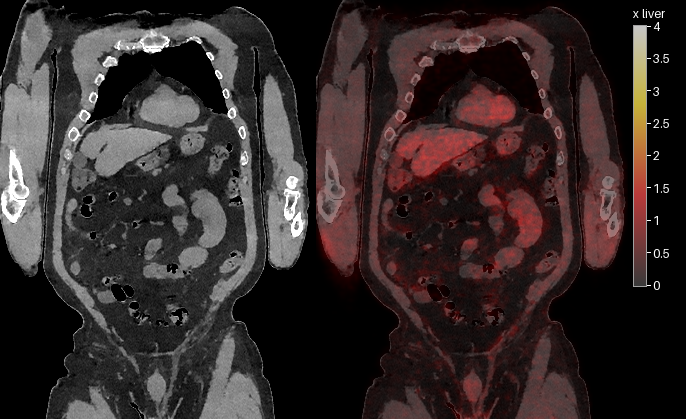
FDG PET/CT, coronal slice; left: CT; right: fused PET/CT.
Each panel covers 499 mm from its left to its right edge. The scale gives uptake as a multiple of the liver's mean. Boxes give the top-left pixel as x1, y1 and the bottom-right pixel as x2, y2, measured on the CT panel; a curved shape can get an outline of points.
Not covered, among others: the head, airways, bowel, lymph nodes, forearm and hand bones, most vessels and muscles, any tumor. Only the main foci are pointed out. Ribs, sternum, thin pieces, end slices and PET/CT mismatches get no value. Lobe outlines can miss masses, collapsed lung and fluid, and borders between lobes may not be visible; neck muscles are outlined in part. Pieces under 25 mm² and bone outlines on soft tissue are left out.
The plane lies in the front part of the trunk.
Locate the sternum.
At x1=138 y1=31 x2=167 y2=52.
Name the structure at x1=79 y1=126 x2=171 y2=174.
Liver, here 0.9 times the whole liver's mean.
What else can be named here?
Myocardium: x1=171 y1=94 x2=199 y2=122
Right ribs: x1=115 y1=41 x2=119 y2=48 and x1=103 y1=56 x2=115 y2=67 and x1=94 y1=74 x2=103 y2=84 and x1=89 y1=91 x2=97 y2=102 and x1=80 y1=110 x2=89 y2=120 and x1=68 y1=128 x2=78 y2=139
Left upper lobe: x1=152 y1=40 x2=226 y2=110; mean uptake 0.1 times the liver's
Right humerus: x1=9 y1=146 x2=28 y2=198; mean uptake 0.2 times the liver's
Left humerus: x1=286 y1=175 x2=298 y2=188; mean uptake 0.2 times the liver's
Left ventricle: x1=178 y1=99 x2=195 y2=118; mean uptake 1.0 times the liver's
Right upper lobe: x1=102 y1=50 x2=148 y2=83; mean uptake 0.1 times the liver's
Right middle lobe: x1=88 y1=81 x2=134 y2=119; mean uptake 0.1 times the liver's
Left ribs: x1=186 y1=36 x2=201 y2=43 and x1=206 y1=53 x2=213 y2=59 and x1=214 y1=70 x2=221 y2=79 and x1=222 y1=89 x2=228 y2=98 and x1=228 y1=109 x2=234 y2=118 and x1=238 y1=126 x2=245 y2=139 and x1=241 y1=151 x2=246 y2=164
Right ventricle: x1=141 y1=84 x2=184 y2=127; mean uptake 0.7 times the liver's
Gallbladder: x1=73 y1=153 x2=86 y2=165; mean uptake 0.6 times the liver's
Pancreas: x1=152 y1=168 x2=160 y2=174
Stomach: x1=135 y1=146 x2=168 y2=170 and x1=180 y1=133 x2=204 y2=153; mean uptake 0.6 times the liver's